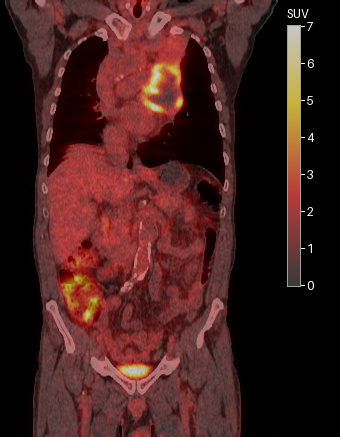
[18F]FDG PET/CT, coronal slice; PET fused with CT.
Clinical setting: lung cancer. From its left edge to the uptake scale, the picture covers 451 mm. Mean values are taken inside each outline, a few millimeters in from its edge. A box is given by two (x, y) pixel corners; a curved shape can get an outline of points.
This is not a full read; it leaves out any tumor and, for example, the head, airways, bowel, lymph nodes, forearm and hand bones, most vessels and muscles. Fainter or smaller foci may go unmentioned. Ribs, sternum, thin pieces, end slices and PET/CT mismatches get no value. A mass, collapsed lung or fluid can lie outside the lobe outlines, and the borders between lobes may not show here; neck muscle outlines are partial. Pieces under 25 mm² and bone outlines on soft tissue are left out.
The plane lies in the middle of the trunk.
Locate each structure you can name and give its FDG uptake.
Bladder, (118, 364)-(151, 376), peak above the display maximum of SUV 7. Liver, (48, 144)-(134, 263), mean SUV 2.0. Lower lobe of the left lung, (139, 105)-(223, 183), mean SUV 0.3. Lower lobe of the right lung outline (71, 131) (98, 133) (100, 140) (94, 143) (66, 143) (61, 150) (59, 162) (48, 173) (51, 137) (56, 137) (62, 133) (70, 133) and (128, 163)-(130, 166): mean SUV 0.6. Middle lobe of the right lung (52, 105)-(105, 136): mean SUV 0.6. Upper lobe of the left lung, (182, 39)-(214, 110), mean SUV 0.4. Upper lobe of the right lung (56, 38)-(106, 110): mean SUV 0.5. Pancreas (109, 208)-(129, 245) and (156, 193)-(183, 211): mean SUV 1.9. Stomach with its contents, (140, 161)-(189, 194), mean SUV 1.1. The left lobe of the thyroid is at (137, 21)-(141, 25). Left atrium, (118, 101)-(155, 134), mean SUV 1.8. Right atrium, (105, 124)-(125, 143), mean SUV 1.8. Aorta (134, 216)-(156, 277) and (113, 56)-(141, 76): mean SUV 1.7. Left iliac artery: (168, 336)-(174, 342). Right common iliac artery at (120, 276)-(136, 293). Right iliac artery at (96, 334)-(101, 340). The left external iliac or femoral vein is at (167, 341)-(173, 352). Right iliac vein: (98, 341)-(104, 352). IVC, (104, 135)-(127, 175), mean SUV 1.7. The portal or splenic vein is at (91, 195)-(106, 200) and (154, 195)-(157, 200) and (110, 201)-(114, 203). The pulmonary artery is at (116, 73)-(146, 97), mean SUV 1.8. Right gluteus minimus at (51, 324)-(56, 337). Left iliopsoas muscle (175, 308)-(209, 387): mean SUV 0.9. Right iliopsoas muscle (63, 319)-(94, 359) and (65, 373)-(82, 393): mean SUV 1.0. The left pubis is at outline (164, 356) (166, 360) (178, 358) (175, 367) (167, 374) (164, 372) (159, 374) (143, 393) (139, 393) (137, 391) (137, 381) (149, 375), mean SUV 1.3. The left iliac bone is at outline (215, 298) (218, 298) (222, 307) (214, 315) (211, 325) (203, 330) (202, 342) (198, 348) (197, 338) (209, 318) (212, 302), mean SUV 1.3. Right pubis, outline (92, 356) (99, 362) (106, 358) (121, 375) (134, 381) (134, 391) (128, 393) (112, 376) (98, 372) (91, 363), mean SUV 1.4. The right iliac bone is at outline (49, 300) (53, 300) (56, 304) (59, 318) (73, 341) (73, 352) (67, 352) (63, 336) (54, 317) (46, 308), mean SUV 1.3. The left clavicle is at (148, 11)-(169, 35), mean SUV 1.0. The right clavicle is at (106, 13)-(130, 38), mean SUV 1.4. The left humerus is at (234, 0)-(243, 5). Right humerus at (35, 0)-(44, 5). Right ribs: (95, 30)-(106, 40) and (78, 38)-(85, 44) and (64, 49)-(70, 59) and (59, 68)-(63, 76) and (55, 88)-(59, 95) and (50, 103)-(55, 113) and (46, 129)-(51, 140) and (44, 156)-(48, 164) and (42, 182)-(47, 192) and (43, 208)-(47, 215). Left ribs: (170, 26)-(182, 33) and (191, 36)-(198, 42) and (203, 47)-(209, 55) and (207, 64)-(213, 72) and (210, 84)-(216, 93) and (215, 101)-(220, 110) and (219, 124)-(224, 136) and (223, 152)-(227, 164) and (223, 180)-(227, 190) and (220, 208)-(224, 217).
An area of increased uptake lies in the chest, left of the midline, covering (140, 58)-(181, 97); peak above the display maximum of SUV 7. Focal uptake in the chest, left of the midline, at (151, 101)-(166, 113): peak above the display maximum of SUV 7. There is a focus of increased uptake in the chest, left of the midline, next to the upper lobe of the left lung and the lower lobe of the left lung (SUV up to 5.7 here), at (174, 96)-(182, 110).
Further areas of uptake in the abdomen or pelvis: (63, 276)-(87, 301) and (84, 298)-(97, 320); brightest of these: SUV up to 6.5 here.